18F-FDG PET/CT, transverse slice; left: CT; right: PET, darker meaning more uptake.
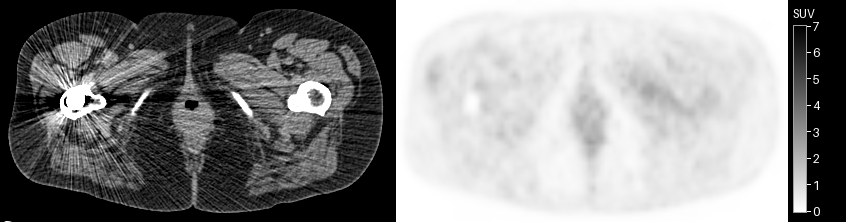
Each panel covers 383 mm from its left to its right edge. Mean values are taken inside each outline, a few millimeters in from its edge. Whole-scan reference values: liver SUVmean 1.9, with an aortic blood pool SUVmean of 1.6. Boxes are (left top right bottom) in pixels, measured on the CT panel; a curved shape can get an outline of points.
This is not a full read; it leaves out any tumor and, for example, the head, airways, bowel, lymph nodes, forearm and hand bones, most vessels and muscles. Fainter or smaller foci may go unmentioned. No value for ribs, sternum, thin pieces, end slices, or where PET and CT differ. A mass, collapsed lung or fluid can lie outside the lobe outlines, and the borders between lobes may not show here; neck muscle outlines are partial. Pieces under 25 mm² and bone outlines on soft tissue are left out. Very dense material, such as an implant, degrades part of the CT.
The slice passes through the pelvis.
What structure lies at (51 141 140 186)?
Right gluteus maximus, mean SUV 0.7.
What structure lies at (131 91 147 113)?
Right ischiopubic ramus and ischium.
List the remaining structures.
Left gluteus maximus: (251 128 337 189); mean SUV 0.7
Left femur: (288 80 331 115); mean SUV 1.3
Right femur: (60 83 105 119); mean SUV 0.6
Left ischiopubic ramus and ischium: (231 91 252 115)